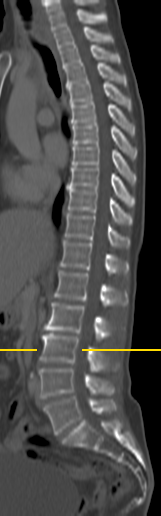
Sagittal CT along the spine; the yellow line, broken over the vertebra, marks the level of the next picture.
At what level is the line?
The line runs through the body of L3.
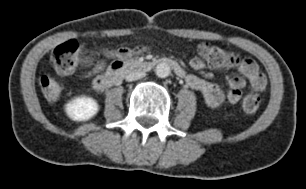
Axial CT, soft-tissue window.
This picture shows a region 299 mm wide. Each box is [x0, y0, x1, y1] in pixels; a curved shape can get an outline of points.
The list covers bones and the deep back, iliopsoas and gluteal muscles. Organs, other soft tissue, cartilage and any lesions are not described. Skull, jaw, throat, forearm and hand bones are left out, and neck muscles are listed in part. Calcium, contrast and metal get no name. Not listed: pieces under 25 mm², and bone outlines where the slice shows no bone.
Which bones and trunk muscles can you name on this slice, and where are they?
L3 vertebra at outline 142,82 154,82 166,90 169,96 167,123 184,135 167,134 162,140 155,129 147,133 142,143 144,135 137,127 127,134 123,127 107,126 127,117 131,93. Left deep back muscles: [147, 138, 198, 166]. The right deep back muscles are at [85, 132, 140, 161]. Left psoas at [175, 88, 195, 127]. Right psoas at [105, 87, 123, 120].